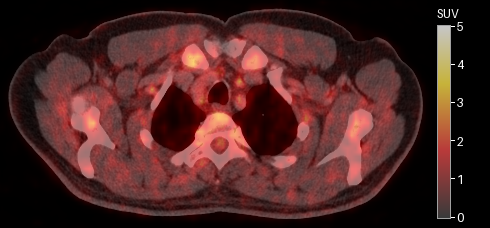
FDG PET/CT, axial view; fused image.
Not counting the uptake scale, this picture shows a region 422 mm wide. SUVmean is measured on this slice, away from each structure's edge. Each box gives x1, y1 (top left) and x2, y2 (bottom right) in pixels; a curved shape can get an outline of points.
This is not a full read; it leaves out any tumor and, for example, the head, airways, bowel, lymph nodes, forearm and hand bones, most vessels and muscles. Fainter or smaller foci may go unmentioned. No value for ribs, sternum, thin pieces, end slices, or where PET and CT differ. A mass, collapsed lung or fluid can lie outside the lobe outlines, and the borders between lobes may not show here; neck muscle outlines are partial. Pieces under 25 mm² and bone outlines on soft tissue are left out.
The slice passes through the thoracic inlet.
Outlined structures:
- Left upper lobe: x1=233 y1=86 x2=295 y2=154; SUVmean about 0.6
- Right upper lobe: x1=152 y1=87 x2=203 y2=149; SUVmean about 0.6
- Left deep back muscles: x1=224 y1=159 x2=254 y2=183; SUVmean about 0.7
- Right deep back muscles: x1=186 y1=158 x2=214 y2=183; SUVmean about 1.2
- Left clavicle: x1=242 y1=46 x2=269 y2=69; SUVmean about 1.9
- Right clavicle: x1=179 y1=44 x2=207 y2=68; SUVmean about 2.3
- Right humerus: x1=71 y1=94 x2=90 y2=111
- Left scapula: outline 359,109 370,114 372,127 359,141 361,178 350,184 347,180 349,163 344,157 334,157 316,165 336,148 346,131 350,114; SUVmean about 1.5
- Right scapula: x1=71 y1=105 x2=114 y2=177; SUVmean about 1.4
- Sternum: x1=203 y1=39 x2=245 y2=56
- Vertebrae (parts of two levels): x1=199 y1=113 x2=234 y2=132 and outline 227,132 232,132 235,145 248,153 249,162 235,155 218,166 208,155 203,155 192,165 187,165 187,156 203,145 206,136; SUVmean about 1.6
- Right ribs: x1=152 y1=78 x2=171 y2=109 and x1=141 y1=130 x2=152 y2=146 and x1=172 y1=131 x2=202 y2=163
- Left ribs: x1=269 y1=69 x2=291 y2=103 and x1=296 y1=124 x2=308 y2=140 and x1=236 y1=129 x2=247 y2=146 and x1=272 y1=156 x2=295 y2=166